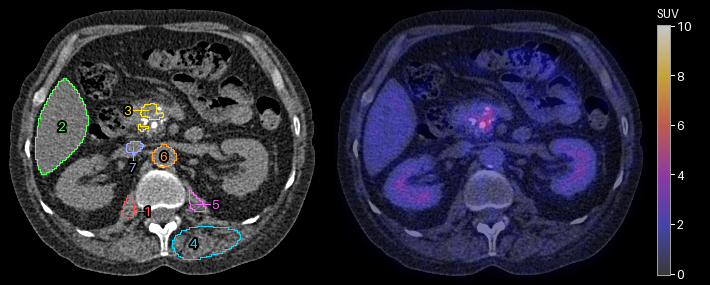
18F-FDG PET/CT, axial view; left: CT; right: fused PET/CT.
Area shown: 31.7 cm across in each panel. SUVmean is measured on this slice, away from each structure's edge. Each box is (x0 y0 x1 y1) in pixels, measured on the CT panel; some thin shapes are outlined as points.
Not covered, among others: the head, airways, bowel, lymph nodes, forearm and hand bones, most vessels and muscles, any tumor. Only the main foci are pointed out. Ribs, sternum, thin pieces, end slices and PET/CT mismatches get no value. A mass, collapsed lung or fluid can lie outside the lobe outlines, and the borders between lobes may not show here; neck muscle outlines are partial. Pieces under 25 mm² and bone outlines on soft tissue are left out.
The slice passes through the abdomen.
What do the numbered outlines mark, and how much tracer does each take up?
1: right psoas
2: liver, SUVmean 1.9
3: pancreas
4: left deep back muscles, SUVmean 0.7
5: left psoas
6: aorta, SUVmean 2.0, similar to the liver
7: inferior vena cava
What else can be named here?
Left kidney: (221 138 268 194); SUVmean 2.4, above the liver
Right kidney: (55 155 113 209); SUVmean 2.5, above the liver
Right deep back muscles: (86 232 157 260); SUVmean 0.8
Vertebrae (parts of two levels): (143 170 177 180) and (143 206 157 208) and (175 217 180 223) and (149 221 176 254)
Right ribs: (33 93 42 102) and (26 138 29 156) and (40 200 51 213) and (77 229 91 236)
Left ribs: (294 117 299 134) and (286 170 294 186) and (244 215 259 222)